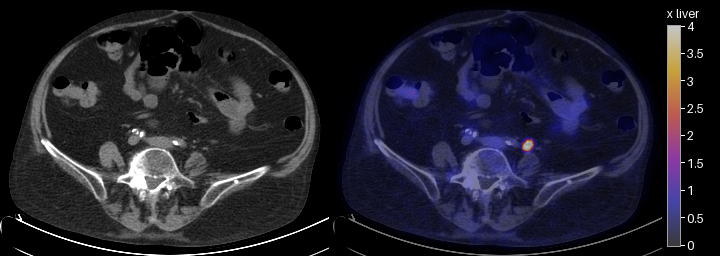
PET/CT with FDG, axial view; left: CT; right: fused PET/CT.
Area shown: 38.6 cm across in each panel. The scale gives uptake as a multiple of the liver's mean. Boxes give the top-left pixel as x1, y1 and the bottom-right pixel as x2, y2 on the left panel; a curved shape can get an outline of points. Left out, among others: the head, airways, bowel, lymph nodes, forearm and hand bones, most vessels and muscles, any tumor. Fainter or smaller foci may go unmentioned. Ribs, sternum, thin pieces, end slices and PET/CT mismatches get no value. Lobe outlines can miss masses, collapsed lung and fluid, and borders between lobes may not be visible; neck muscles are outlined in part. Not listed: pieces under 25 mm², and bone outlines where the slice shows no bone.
Lower abdomen, at the iliac crests.
On this slice:
Left iliac artery: x1=171 y1=138 x2=184 y2=147
Right iliac artery: x1=133 y1=129 x2=142 y2=135
Left iliac vein: x1=146 y1=137 x2=172 y2=149
Right common iliac vein: x1=128 y1=135 x2=138 y2=145
Left deep back muscles: x1=160 y1=199 x2=198 y2=229; mean uptake 0.3 times the liver's
Right deep back muscles: x1=103 y1=193 x2=148 y2=229; mean uptake 0.3 times the liver's
Right gluteus medius: outline 56,160 63,162 82,176 88,187 82,186 59,168 55,163
Left psoas: x1=185 y1=153 x2=205 y2=174; mean uptake 0.4 times the liver's
Right psoas: x1=100 y1=143 x2=120 y2=165; mean uptake 0.3 times the liver's
Left ilium: outline 262,167 266,170 259,177 229,188 210,205 202,202 213,184; mean uptake 0.3 times the liver's
Right ilium: outline 42,140 48,141 78,165 98,174 105,197 97,198 88,182 76,170 52,155; mean uptake 0.3 times the liver's
Vertebrae (parts of two levels): x1=117 y1=148 x2=192 y2=195 and x1=140 y1=192 x2=144 y2=199; mean uptake 0.5 times the liver's
There is increased uptake outside the named organs at x1=189 y1=139 x2=200 y2=150 (peak over 4 x liver, where the scale ends).